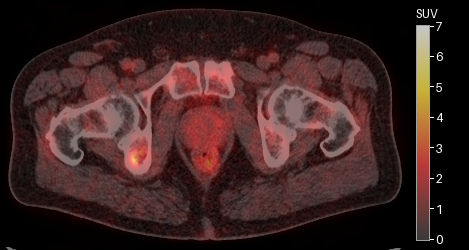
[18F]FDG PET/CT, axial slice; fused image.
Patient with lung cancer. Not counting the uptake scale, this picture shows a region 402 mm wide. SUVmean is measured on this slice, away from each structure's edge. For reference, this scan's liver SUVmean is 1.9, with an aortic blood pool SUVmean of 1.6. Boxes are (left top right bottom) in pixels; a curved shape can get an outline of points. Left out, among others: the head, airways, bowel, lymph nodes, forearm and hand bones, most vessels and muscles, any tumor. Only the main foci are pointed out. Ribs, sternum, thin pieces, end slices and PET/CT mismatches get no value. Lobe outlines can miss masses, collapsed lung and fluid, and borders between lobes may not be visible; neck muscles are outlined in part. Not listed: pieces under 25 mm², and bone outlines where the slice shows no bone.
Pelvic level.
[{"structure": "left femoral artery", "location": "(269 53 278 63)"}, {"structure": "right femoral artery", "location": "(120 58 130 69)"}, {"structure": "left femoral vein", "location": "(257 56 270 69)"}, {"structure": "right femoral vein", "location": "(131 59 144 72)"}, {"structure": "left gluteus maximus", "location": "(225 148 373 218)", "uptake": "mean SUV 0.6"}, {"structure": "right gluteus maximus", "location": "(40 164 185 223)", "uptake": "mean SUV 0.6"}, {"structure": "left iliopsoas muscle", "location": "(285 54 324 92)", "uptake": "mean SUV 0.9"}, {"structure": "right iliopsoas muscle", "location": "(86 67 118 92)", "uptake": "mean SUV 0.9"}, {"structure": "left acetabulum and ischium", "location": "(258 98 295 166)", "uptake": "mean SUV 1.2"}, {"structure": "left pubis", "location": "(204 61 234 99)", "uptake": "mean SUV 1.7"}, {"structure": "right acetabulum, ischium and pubis", "location": "outline 187,61 197,63 200,92 174,99 163,83 154,89 148,107 149,165 142,174 132,174 124,166 118,141 146,126 147,116 137,95 154,86 172,64", "uptake": "mean SUV 1.6"}, {"structure": "left femur", "location": "(267 83 359 156)", "uptake": "mean SUV 0.6"}, {"structure": "right femur", "location": "(46 92 139 165)", "uptake": "mean SUV 0.7"}]